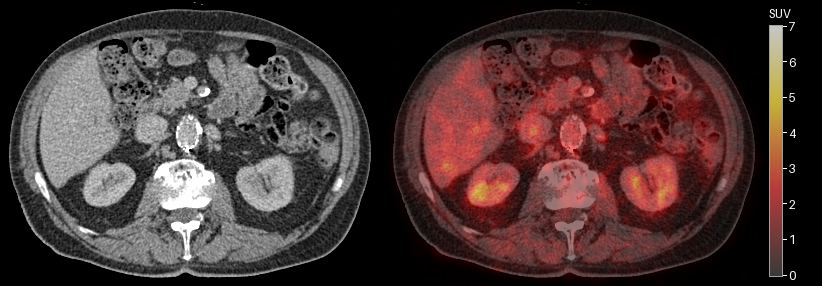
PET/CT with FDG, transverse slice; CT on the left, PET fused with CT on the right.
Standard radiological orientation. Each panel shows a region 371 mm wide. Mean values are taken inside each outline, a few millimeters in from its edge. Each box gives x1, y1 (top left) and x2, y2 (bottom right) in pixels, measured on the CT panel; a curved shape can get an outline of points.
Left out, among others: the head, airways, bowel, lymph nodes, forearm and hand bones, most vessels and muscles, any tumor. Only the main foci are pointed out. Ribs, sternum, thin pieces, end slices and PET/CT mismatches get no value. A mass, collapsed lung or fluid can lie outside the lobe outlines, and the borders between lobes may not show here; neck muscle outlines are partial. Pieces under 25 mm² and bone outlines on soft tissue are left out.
Abdominal level.
The left kidney is at x1=236 y1=155 x2=293 y2=210, mean SUV 2.6, above the liver. The right kidney is at x1=83 y1=162 x2=135 y2=206, mean SUV 2.8, above the liver. Liver x1=39 y1=48 x2=119 y2=187: mean SUV 1.9. Pancreas, x1=154 y1=81 x2=192 y2=114, mean SUV 1.9, similar to the liver. Aorta, x1=176 y1=115 x2=201 y2=146, mean SUV 2.1, similar to the liver. IVC, x1=136 y1=115 x2=167 y2=143, mean SUV 2.3, above the liver. Left paraspinal muscles x1=194 y1=225 x2=275 y2=260: mean SUV 0.9. The right paraspinal muscles are at x1=100 y1=231 x2=181 y2=261, mean SUV 1.2. The left psoas muscle is at x1=214 y1=179 x2=232 y2=215, mean SUV 1.5. Right psoas muscle x1=139 y1=184 x2=156 y2=218: mean SUV 0.9. Vertebrae (parts of two levels), x1=154 y1=159 x2=213 y2=194 and x1=163 y1=201 x2=207 y2=209 and outline 191,221 198,222 198,227 188,233 188,254 190,257 185,258 183,257 185,255 183,236 179,230 173,229 171,224 173,222 187,224, mean SUV 1.3. Right ribs: x1=36 y1=173 x2=48 y2=198 and x1=79 y1=227 x2=91 y2=232.
On PET there is increased uptake at x1=89 y1=185 x2=98 y2=198, in or next to the right kidney (SUV up to 4.6 here).